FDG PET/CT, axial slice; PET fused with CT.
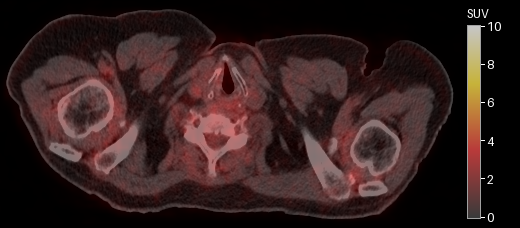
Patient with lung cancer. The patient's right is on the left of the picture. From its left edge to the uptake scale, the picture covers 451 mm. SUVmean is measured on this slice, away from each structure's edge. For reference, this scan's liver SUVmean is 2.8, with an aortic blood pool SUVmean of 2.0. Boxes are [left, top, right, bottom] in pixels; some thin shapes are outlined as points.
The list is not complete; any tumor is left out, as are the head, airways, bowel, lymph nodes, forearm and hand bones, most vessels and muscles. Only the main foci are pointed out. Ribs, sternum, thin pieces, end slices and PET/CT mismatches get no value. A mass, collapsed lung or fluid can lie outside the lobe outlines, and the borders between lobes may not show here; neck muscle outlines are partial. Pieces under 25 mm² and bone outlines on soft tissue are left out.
The slice passes through the lower neck.
Left deep back muscles (part), [221, 152, 250, 177], SUVmean 1.3. Right deep back muscles (part) [175, 146, 199, 171]: SUVmean 1.6. The left clavicle is at outline 307,135 337,169 353,176 354,183 346,197 337,198 319,178 309,156, SUVmean 0.7. The right clavicle is at [94, 127, 136, 172], SUVmean 1.0. The left humerus is at [350, 119, 399, 176], SUVmean 0.6. The right humerus is at [58, 80, 112, 139], SUVmean 0.8. Left scapula [358, 177, 386, 195]: SUVmean 0.8. Right scapula, [50, 142, 81, 160], SUVmean 0.6. The cervical vertebrae (parts of two levels) are at [184, 110, 247, 135] and [184, 124, 203, 138] and [228, 133, 247, 141] and outline 186,138 203,138 212,150 219,150 229,141 245,143 239,148 228,149 221,154 214,163 214,174 211,174 206,153 197,143, SUVmean 2.0.